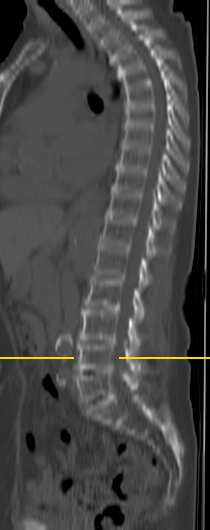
Sagittal CT along the spine; the yellow line, broken over the vertebra, marks the level of the next picture.
The line crosses the L4 vertebral body.
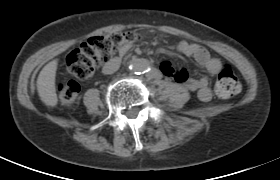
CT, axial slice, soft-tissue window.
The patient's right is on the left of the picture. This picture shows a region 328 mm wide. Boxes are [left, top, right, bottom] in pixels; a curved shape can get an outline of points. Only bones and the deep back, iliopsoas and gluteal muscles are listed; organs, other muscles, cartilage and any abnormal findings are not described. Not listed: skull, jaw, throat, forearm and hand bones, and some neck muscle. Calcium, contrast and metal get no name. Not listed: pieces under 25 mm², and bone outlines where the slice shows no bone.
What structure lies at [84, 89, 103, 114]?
Right psoas.
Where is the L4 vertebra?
Outline 124,79 139,81 147,91 147,101 121,109 119,112 121,115 132,120 142,110 152,108 158,110 149,109 146,113 146,119 138,127 138,138 141,144 141,148 138,150 136,149 133,131 127,122 124,122 121,128 117,125 114,126 106,123 92,129 93,126 101,122 109,114 107,102 109,88.
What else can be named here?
Part of L5: [150, 110, 159, 120]
Left deep back muscles: [143, 119, 197, 151]
Right deep back muscles: [75, 130, 133, 156]
Left psoas: [158, 81, 187, 107]